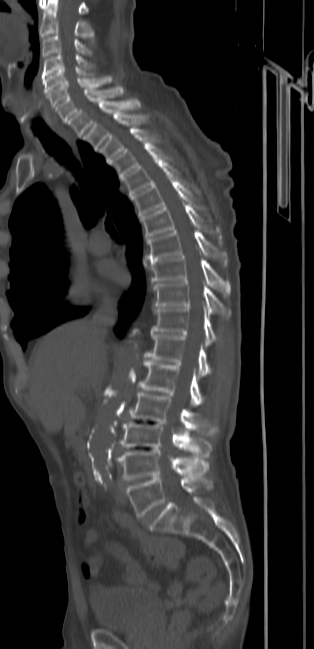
CT, side view through the middle of the spine, bone window.
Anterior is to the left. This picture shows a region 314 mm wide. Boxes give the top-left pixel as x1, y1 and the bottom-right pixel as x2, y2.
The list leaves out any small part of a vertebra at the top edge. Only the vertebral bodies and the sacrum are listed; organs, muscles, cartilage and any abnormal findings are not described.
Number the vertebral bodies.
The C2 vertebra is at x1=40 y1=0 x2=58 y2=36 (cut by the top edge). The C3 vertebra is at x1=43 y1=37 x2=60 y2=53. C4 at x1=43 y1=57 x2=61 y2=73. C5 at x1=43 y1=73 x2=64 y2=89. C6: x1=49 y1=86 x2=67 y2=102. C7: x1=58 y1=101 x2=74 y2=119. T1: x1=70 y1=112 x2=90 y2=133. The T2 vertebra is at x1=88 y1=126 x2=106 y2=146. T3 at x1=102 y1=138 x2=121 y2=157. The T4 vertebra is at x1=113 y1=153 x2=136 y2=173. The T5 vertebra is at x1=126 y1=169 x2=149 y2=191. The T6 vertebra is at x1=136 y1=188 x2=162 y2=213. T7 at x1=143 y1=211 x2=173 y2=235. The T8 vertebra is at x1=149 y1=235 x2=181 y2=258. T9 at x1=152 y1=258 x2=186 y2=280. T10 at x1=157 y1=284 x2=189 y2=305. T11 at x1=157 y1=309 x2=189 y2=331. T12 at x1=153 y1=336 x2=184 y2=361. L1 at x1=143 y1=362 x2=178 y2=392. The L2 vertebra is at x1=132 y1=393 x2=170 y2=420. L3 at x1=124 y1=424 x2=162 y2=446. L4 at x1=121 y1=450 x2=159 y2=479. L5 at x1=128 y1=479 x2=164 y2=514. Sacrum and coccyx at x1=150 y1=497 x2=243 y2=631.